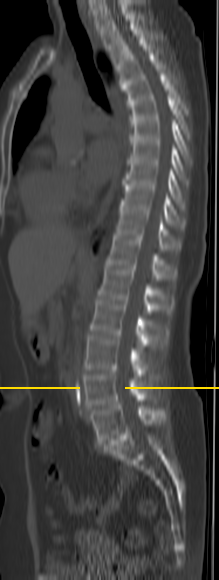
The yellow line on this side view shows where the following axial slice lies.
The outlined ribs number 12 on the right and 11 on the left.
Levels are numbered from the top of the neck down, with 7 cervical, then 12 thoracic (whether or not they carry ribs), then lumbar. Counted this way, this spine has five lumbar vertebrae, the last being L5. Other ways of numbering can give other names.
The slice is at L4.
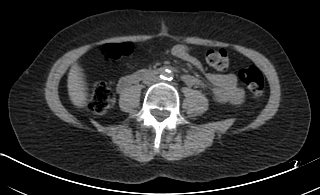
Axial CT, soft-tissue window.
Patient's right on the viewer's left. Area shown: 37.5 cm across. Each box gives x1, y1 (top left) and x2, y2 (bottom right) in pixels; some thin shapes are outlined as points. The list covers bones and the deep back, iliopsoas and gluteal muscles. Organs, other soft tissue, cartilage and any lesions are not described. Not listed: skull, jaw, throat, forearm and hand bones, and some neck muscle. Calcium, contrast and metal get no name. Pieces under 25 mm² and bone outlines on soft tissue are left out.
Structures:
L4 vertebra: x1=134 y1=83 x2=186 y2=146
Left deep back muscles: x1=163 y1=128 x2=211 y2=159
Right deep back muscles: x1=112 y1=128 x2=153 y2=160
Left psoas: x1=183 y1=88 x2=206 y2=116
Right psoas: x1=119 y1=84 x2=140 y2=112